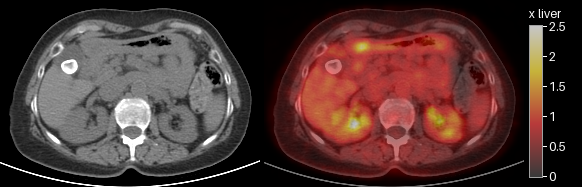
[18F]FDG PET/CT, axial slice; CT on the left, PET fused with CT on the right.
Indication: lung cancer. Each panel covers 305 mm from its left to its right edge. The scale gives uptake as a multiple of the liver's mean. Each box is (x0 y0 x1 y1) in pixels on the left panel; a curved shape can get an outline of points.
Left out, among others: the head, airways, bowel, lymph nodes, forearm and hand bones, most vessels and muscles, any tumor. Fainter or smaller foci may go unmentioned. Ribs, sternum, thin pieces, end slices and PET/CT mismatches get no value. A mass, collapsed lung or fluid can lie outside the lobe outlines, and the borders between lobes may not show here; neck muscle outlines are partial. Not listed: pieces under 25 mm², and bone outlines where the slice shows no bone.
Abdomen.
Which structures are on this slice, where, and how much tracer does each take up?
The gallbladder is at (55 46 81 63). The left kidney is at (159 106 196 142), about 1.3 x liver. Right kidney (60 107 106 142): about 1.3 x liver. Liver (38 62 92 128): here 1.1 times the whole liver's mean. The pancreas is at (89 57 117 82) and (127 55 160 78) and (115 56 122 63), about 0.8 x liver. Spleen at (203 94 224 131). Stomach with its contents (84 33 187 55): about 1.1 x liver; within 1 cm of its outline or inside it: up to 2.1 x liver. Aorta (130 79 147 95): about 0.9 x liver. The IVC is at (98 78 124 100), about 0.9 x liver. The left paraspinal muscles are at (137 143 183 164), about 0.5 x liver. Right paraspinal muscles (79 144 127 163): about 0.6 x liver. Left psoas muscle: (151 119 156 133). Right psoas muscle at (108 117 115 132). Vertebra: (115 100 149 129) and outline 142,135 147,140 134,146 134,159 131,160 130,147 123,142 122,136 133,140. Right ribs at (51 45 62 55) and (38 66 43 77) and (32 97 36 112) and (47 132 59 143). The left ribs are at (213 51 220 61) and (225 73 230 83) and (228 99 232 114) and (204 135 215 144).
On PET there is increased uptake at (85 119 95 128), in or next to the right kidney (peak above the display maximum of 2.5 x liver).